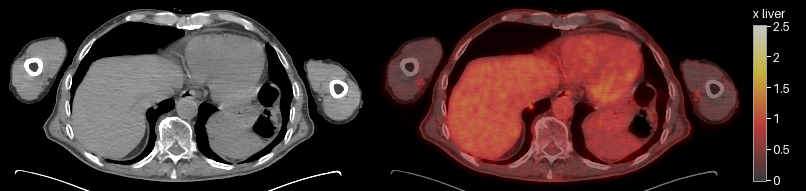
FDG PET/CT, transverse slice; left: CT; right: fused PET/CT.
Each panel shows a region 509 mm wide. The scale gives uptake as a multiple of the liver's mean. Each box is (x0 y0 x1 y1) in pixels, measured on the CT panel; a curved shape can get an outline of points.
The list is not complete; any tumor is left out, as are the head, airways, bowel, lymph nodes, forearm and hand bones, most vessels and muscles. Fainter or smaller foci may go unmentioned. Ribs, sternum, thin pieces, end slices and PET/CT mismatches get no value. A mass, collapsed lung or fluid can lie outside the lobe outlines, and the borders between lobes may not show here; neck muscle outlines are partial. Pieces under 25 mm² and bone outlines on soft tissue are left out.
Lower chest and upper abdomen.
| Structure | Location | Uptake |
|---|---|---|
| liver | (73 57 180 157) | here 1.0 times the whole liver's mean |
| lower lobe of the left lung | outline 203,104 216,110 205,125 210,150 230,163 218,162 203,154 198,148 195,123 198,108 and outline 278,100 288,104 282,139 265,154 249,162 241,162 270,143 280,128 281,114 278,110 | about 0.2 x liver |
| lower lobe of the right lung | outline 167,99 173,101 173,107 162,112 153,123 155,140 146,156 132,163 114,163 105,159 129,160 136,157 146,147 149,139 147,110 151,107 155,108 159,102 and outline 86,64 90,65 74,90 71,106 72,79 80,65 | - |
| middle lobe of the right lung | (81 23 183 64) | about 0.1 x liver |
| upper lobe of the left lung | (265 45 292 103) | about 0.2 x liver |
| spleen | (211 125 260 156) | about 0.7 x liver |
| stomach with its contents | (209 110 253 132) | about 0.8 x liver |
| heart muscle | (211 41 264 102) | about 1.0 x liver |
| left ventricle | (233 48 259 85) | about 0.9 x liver |
| right ventricle | (185 35 248 82) | about 0.9 x liver |
| aorta | (176 99 197 119) | about 0.8 x liver |
| IVC | (152 81 181 100) | about 0.8 x liver |
| left paraspinal muscles | (178 159 213 175) | about 0.4 x liver |
| right paraspinal muscles | (142 162 171 175) | about 0.4 x liver |
| left humerus | (329 80 347 97) | about 0.2 x liver |
| right humerus | (24 58 42 75) | about 0.2 x liver |
| sternum | (176 18 194 29) | - |
| vertebrae (parts of two levels) | (158 119 193 162) and (171 170 175 177) | about 0.6 x liver |
| right ribs | (80 39 94 59) and (66 75 71 87) and (66 101 69 115) and (67 124 72 138) and outline 156,144 158,146 158,151 149,161 137,167 132,166 149,155 and (84 153 101 165) | - |
| left ribs | (275 48 287 66) and (292 83 298 97) and (290 107 294 119) and (285 129 291 142) and (256 153 273 164) and (208 159 233 168) | - |